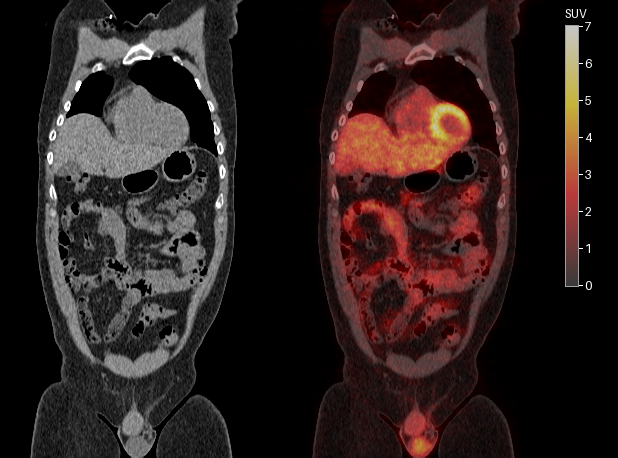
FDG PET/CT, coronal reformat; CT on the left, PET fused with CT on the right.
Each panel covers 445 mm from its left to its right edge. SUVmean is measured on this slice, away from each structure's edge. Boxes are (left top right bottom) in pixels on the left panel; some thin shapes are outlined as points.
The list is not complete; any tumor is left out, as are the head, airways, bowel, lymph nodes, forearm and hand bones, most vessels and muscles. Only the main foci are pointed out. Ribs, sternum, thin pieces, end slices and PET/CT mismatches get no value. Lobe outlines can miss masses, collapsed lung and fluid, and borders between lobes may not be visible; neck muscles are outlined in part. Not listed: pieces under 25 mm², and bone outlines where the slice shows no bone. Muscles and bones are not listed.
The plane lies in the front part of the trunk.
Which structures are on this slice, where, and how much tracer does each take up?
[{"structure": "gallbladder", "location": "(57 161 79 175)", "uptake": "SUVmean 2.0"}, {"structure": "liver", "location": "(51 113 173 177)", "uptake": "SUVmean 3.1"}, {"structure": "right middle lobe", "location": "(66 75 108 115)", "uptake": "SUVmean 0.4"}, {"structure": "left upper lobe", "location": "outline 166,56 169,56 172,62 190,73 199,93 206,101 209,119 213,128 213,142 216,146 216,153 191,140 191,126 181,108 173,102 156,97 143,83 134,82 130,78 129,71 139,62 154,60 155,58 158,60", "uptake": "SUVmean 0.3"}, {"structure": "right upper lobe", "location": "(93 71 112 89)"}, {"structure": "stomach", "location": "(161 150 195 181) and (121 169 158 192)", "uptake": "SUVmean 0.1"}, {"structure": "myocardium", "location": "outline 159,101 173,103 185,114 188,132 183,144 175,147 173,145 163,145 153,138 148,125 148,113 151,107", "uptake": "SUVmean 5.1"}, {"structure": "left ventricle", "location": "(156 107 184 142)", "uptake": "SUVmean 2.9"}, {"structure": "right ventricle", "location": "(113 86 157 144)", "uptake": "SUVmean 2.3"}]